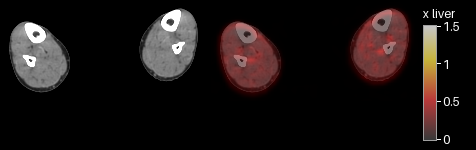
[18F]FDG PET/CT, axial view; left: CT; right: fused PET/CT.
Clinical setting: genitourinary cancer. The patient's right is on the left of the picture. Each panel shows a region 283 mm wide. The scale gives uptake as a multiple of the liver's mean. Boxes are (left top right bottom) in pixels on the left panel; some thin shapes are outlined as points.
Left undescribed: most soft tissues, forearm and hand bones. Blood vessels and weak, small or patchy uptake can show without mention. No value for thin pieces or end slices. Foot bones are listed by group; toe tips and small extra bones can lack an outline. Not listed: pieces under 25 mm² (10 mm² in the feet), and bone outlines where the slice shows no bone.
The slice passes through the lower legs.
Left fibula: (172 41 183 53). Right fibula at (23 55 35 66). Left tibia (161 9 180 31): mean uptake 0.1 times the liver's. Right tibia, (25 23 45 43), mean uptake 0.1 times the liver's.